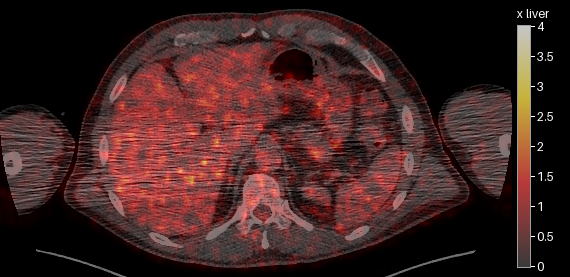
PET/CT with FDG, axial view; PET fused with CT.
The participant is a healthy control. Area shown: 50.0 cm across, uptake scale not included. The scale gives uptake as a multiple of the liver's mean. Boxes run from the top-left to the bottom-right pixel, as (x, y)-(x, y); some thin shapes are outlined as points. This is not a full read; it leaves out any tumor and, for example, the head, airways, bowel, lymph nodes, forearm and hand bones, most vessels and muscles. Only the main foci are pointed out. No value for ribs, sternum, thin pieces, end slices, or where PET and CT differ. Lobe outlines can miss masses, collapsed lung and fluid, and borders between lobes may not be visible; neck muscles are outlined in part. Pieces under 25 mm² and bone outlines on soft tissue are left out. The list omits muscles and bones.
Abdomen.
[{"structure": "right adrenal gland", "location": "(224, 159)-(237, 191)"}, {"structure": "liver", "location": "(109, 42)-(284, 234)", "uptake": "mean uptake on this slice 1.0 times the whole liver's mean"}, {"structure": "pancreas", "location": "(308, 133)-(323, 145)"}, {"structure": "spleen", "location": "(335, 148)-(400, 227) and (301, 183)-(331, 205)", "uptake": "mean uptake 0.8 times the liver's"}, {"structure": "stomach", "location": "(269, 47)-(354, 162)", "uptake": "mean uptake 0.6 times the liver's; within 1 cm of its outline or inside it: peak uptake 2.2 times the liver's mean"}, {"structure": "aorta", "location": "(255, 143)-(281, 168)", "uptake": "mean uptake 0.9 times the liver's"}, {"structure": "inferior vena cava", "location": "(229, 142)-(246, 158)"}]